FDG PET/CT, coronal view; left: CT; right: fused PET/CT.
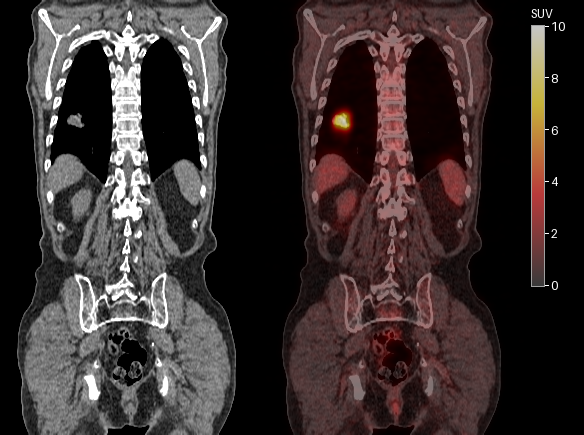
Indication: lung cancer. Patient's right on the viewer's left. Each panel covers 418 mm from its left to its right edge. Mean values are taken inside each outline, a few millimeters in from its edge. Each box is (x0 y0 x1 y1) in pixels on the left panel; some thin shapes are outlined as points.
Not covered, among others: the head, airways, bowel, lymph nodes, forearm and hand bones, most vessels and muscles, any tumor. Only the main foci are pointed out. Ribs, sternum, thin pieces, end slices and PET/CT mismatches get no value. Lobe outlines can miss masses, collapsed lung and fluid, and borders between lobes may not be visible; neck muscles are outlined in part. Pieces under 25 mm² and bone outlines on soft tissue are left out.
The plane lies in the back part of the trunk.
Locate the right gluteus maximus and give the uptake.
At (27 302 78 434); SUVmean 0.6.
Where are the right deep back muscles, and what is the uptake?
At (88 212 120 284) and (105 11 125 33); SUVmean 0.8.
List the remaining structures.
Left scapula: outline 215,17 220,17 219,23 215,29 204,37 200,45 206,79 206,104 203,104 202,97 205,82 201,54 196,41 185,36 182,28 185,34 200,39 204,36; SUVmean 0.8
Left ischium: (160 375 168 395)
Right kidney: (71 189 90 218)
Left hip bone: (155 358 161 366)
Right gluteus medius: (61 276 79 327); SUVmean 0.8
Right ilium: (75 274 94 331); SUVmean 1.0
Left lower lobe: (141 41 199 179); SUVmean 0.4, well below the liver
Left deep back muscles: (132 210 162 284) and (132 9 150 33); SUVmean 0.8
Right ischium: (84 373 99 398); SUVmean 0.5
Spleen: (174 159 199 205); SUVmean 2.0, similar to the liver
Right scapula: outline 40,9 44,9 48,17 48,20 50,22 51,29 53,30 55,34 62,34 63,32 65,36 66,34 67,34 68,32 70,31 71,28 73,28 74,26 78,26 77,29 74,29 73,31 71,32 70,35 67,35 66,36 61,36 58,41 58,44 56,47 56,50 54,51 54,55 53,56 53,59 51,62 51,66 50,67 50,74 49,75 49,83 50,84 50,96 49,96 48,98 47,98 46,96 46,94 45,93 45,88 46,87 46,79 48,76 48,71 49,70 49,64 51,61 52,54 55,48 56,41 55,40 55,37 53,35 51,30 49,29 49,28 47,27 46,24 44,23 44,22 42,20 41,20 41,17 39,16 38,14 38,11 39,11; SUVmean 0.7
Liver: (49 154 83 192); SUVmean 2.0
Left gluteus maximus: (179 300 225 432); SUVmean 0.7
Left gluteus medius: (165 276 184 323); SUVmean 0.7
Vertebrae (parts of 16 levels): (127 11 131 21) and (122 26 133 36) and (107 32 145 50) and (130 47 137 61) and (115 49 123 61) and (115 66 136 83) and (115 84 137 98) and (116 101 138 115) and (116 118 138 132) and (116 135 139 149) and (116 152 123 164) and (130 152 139 164) and (115 169 124 198) and (132 169 141 185) and (118 186 148 218) and (111 187 119 203) and (135 206 141 218) and (112 208 117 216) and (123 219 129 235) and (137 231 141 237) and (122 240 129 252) and (120 257 129 271) and outline 124,274 133,286 127,284 126,286 120,286 115,290 107,291 109,285 115,285; SUVmean 1.6
Left ribs: (167 30 171 33) and (147 34 157 42) and (179 47 188 59) and (138 49 145 57) and (184 64 190 74) and (135 64 139 74) and (135 79 139 89) and (188 81 195 91) and (191 97 198 108) and (138 97 140 104) and (196 116 200 126) and (198 133 203 145) and (141 152 147 160) and (200 156 205 166) and (142 174 148 185) and (200 186 204 196) and (193 219 197 226)
Right hip bone: (93 362 98 368)
Right lower lobe: (51 79 111 181); SUVmean 0.6, well below the liver
Left ilium: (151 272 166 327); SUVmean 1.2
Right ribs: outline 98,30 104,30 105,36 101,36 100,38 88,38 69,51 70,45 74,39 89,36 and (104 47 112 55) and (62 60 70 72) and (109 62 114 72) and (57 79 64 89) and (111 79 115 89) and (112 96 115 104) and (53 97 60 108) and (113 112 115 123) and (50 116 56 128) and (112 131 115 140) and (46 135 52 145) and (110 152 114 162) and (45 159 49 171) and (105 176 113 185) and (47 191 52 201) and (57 223 63 230)
Right upper lobe: (62 41 108 104); SUVmean 0.5, well below the liver
Left upper lobe: (163 41 168 44)
Sacrum: (94 289 153 329) and (112 291 123 299); SUVmean 0.9
A focus of increased uptake lies in the right lung field, in or next to the right lower lobe, at (66 111 86 132); peak SUV 9.5 in this picture.